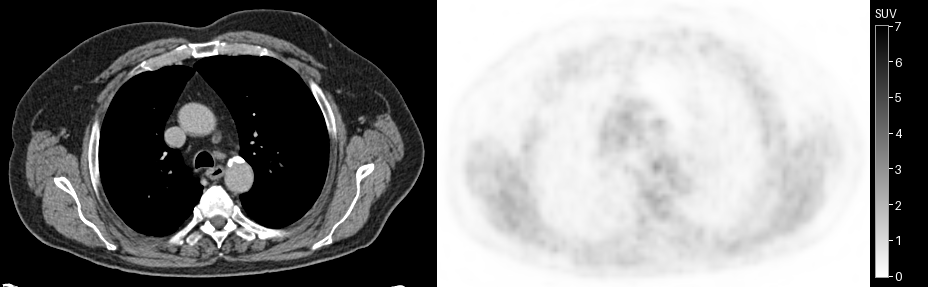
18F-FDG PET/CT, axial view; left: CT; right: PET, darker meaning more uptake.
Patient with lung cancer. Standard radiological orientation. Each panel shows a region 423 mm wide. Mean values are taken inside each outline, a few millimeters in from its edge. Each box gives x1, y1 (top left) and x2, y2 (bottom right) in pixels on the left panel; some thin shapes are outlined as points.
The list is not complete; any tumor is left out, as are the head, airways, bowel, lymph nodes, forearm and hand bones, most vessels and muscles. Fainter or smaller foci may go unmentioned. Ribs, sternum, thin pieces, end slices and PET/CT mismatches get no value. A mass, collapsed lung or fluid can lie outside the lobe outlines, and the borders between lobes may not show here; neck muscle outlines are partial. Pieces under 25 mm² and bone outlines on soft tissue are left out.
Chest.
| Structure | Location | Uptake |
|---|---|---|
| left lower lobe | x1=242 y1=203 x2=312 y2=228 | SUVmean about 0.3 |
| left upper lobe | x1=194 y1=56 x2=327 y2=205 | SUVmean about 0.3 |
| right upper lobe | x1=99 y1=66 x2=203 y2=235 | SUVmean about 0.4 |
| aorta | x1=179 y1=103 x2=217 y2=135 and x1=224 y1=159 x2=253 y2=192 | SUVmean about 1.4 |
| left deep back muscles | x1=225 y1=236 x2=261 y2=254 | SUVmean about 0.9 |
| right deep back muscles | x1=182 y1=238 x2=213 y2=259 | SUVmean about 1.0 |
| left scapula | outline 367,164 372,164 373,168 359,182 359,193 350,212 333,230 329,243 314,247 330,233 349,209 357,192 357,170 | - |
| right scapula | outline 57,177 64,177 70,183 84,218 93,224 114,248 108,248 97,232 81,219 75,199 55,183 54,179 | - |
| sternum | x1=186 y1=41 x2=220 y2=57 | - |
| vertebrae (parts of two levels) | x1=199 y1=187 x2=232 y2=217 and x1=224 y1=220 x2=235 y2=229 and x1=201 y1=223 x2=213 y2=231 and x1=238 y1=229 x2=253 y2=239 and x1=204 y1=230 x2=229 y2=246 and x1=187 y1=233 x2=198 y2=242 | - |
| right ribs | x1=128 y1=61 x2=149 y2=76 and x1=88 y1=124 x2=98 y2=194 and x1=170 y1=208 x2=202 y2=243 | - |
| left ribs | x1=261 y1=49 x2=274 y2=56 and outline 311,84 320,90 329,106 334,118 335,135 328,132 324,113 313,94 and outline 236,207 252,223 268,230 275,230 278,234 261,237 243,226 234,217 | - |